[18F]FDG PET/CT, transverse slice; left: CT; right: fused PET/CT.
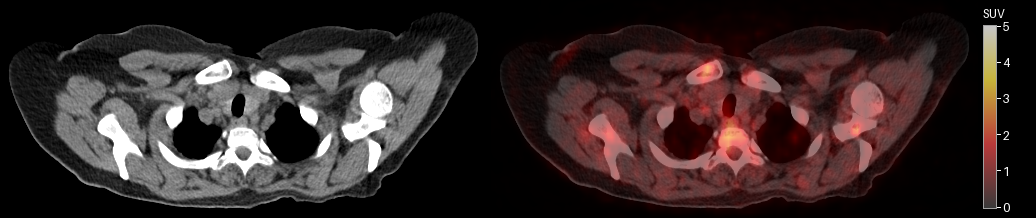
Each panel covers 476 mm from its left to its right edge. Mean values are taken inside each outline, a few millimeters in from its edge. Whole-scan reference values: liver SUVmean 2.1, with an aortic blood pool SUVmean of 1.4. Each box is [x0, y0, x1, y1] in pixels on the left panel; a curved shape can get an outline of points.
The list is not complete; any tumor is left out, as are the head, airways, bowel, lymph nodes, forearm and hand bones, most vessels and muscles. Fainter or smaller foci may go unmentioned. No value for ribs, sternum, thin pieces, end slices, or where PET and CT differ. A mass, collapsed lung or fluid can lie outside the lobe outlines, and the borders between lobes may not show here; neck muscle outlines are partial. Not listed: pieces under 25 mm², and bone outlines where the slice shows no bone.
Level of the thoracic inlet.
Structures:
Left upper lobe: [268, 105, 316, 160]; SUVmean 0.4, well below the liver
Right upper lobe: [175, 110, 219, 158]; SUVmean 0.5, well below the liver
Left thyroid lobe: [240, 85, 258, 113]; SUVmean 0.7, well below the liver
Right thyroid lobe: [222, 83, 239, 111]; SUVmean 1.0, below the liver
Left deep back muscles: [249, 165, 276, 187]; SUVmean 0.7
Right deep back muscles: [211, 164, 241, 186]; SUVmean 0.7
Left clavicle: [252, 71, 289, 91]; SUVmean 0.8
Right clavicle: [195, 61, 230, 83]; SUVmean 1.8
Left humerus: [359, 81, 392, 118]; SUVmean 0.9
Left scapula: [341, 113, 385, 170]; SUVmean 1.2
Right scapula: [98, 114, 139, 178]; SUVmean 1.1
Vertebrae (parts of two levels): [228, 128, 256, 146] and outline 252,145 260,153 270,157 273,163 255,161 245,172 236,161 228,161 219,169 212,167 228,150 233,151 238,161 247,161 252,153; SUVmean 2.3
Right ribs: [166, 108, 181, 127] and outline 160,144 175,157 186,162 200,161 218,152 221,153 211,166 183,167 171,163 161,150
Left ribs: [300, 108, 316, 124] and [315, 136, 330, 156] and [259, 141, 270, 152]